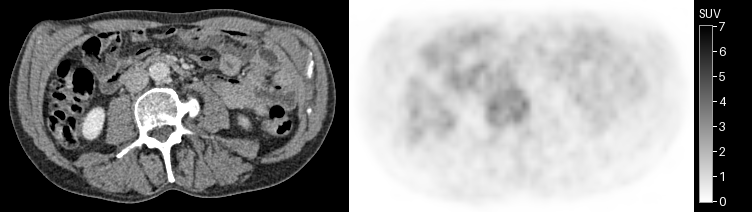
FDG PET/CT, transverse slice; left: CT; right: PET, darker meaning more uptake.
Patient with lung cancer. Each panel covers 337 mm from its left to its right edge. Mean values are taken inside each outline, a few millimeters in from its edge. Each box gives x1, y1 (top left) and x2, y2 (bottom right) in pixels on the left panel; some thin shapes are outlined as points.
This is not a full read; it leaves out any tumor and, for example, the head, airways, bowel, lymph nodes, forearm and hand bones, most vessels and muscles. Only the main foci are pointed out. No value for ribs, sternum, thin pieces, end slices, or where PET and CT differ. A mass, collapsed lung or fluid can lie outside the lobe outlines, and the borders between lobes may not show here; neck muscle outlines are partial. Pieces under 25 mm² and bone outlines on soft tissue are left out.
Abdomen.
Outlined structures:
Left kidney: x1=238 y1=116 x2=249 y2=127
Right kidney: x1=82 y1=107 x2=105 y2=139
Aorta: x1=149 y1=62 x2=169 y2=81; mean SUV 1.9
IVC: x1=126 y1=70 x2=148 y2=92; mean SUV 1.9
Left paraspinal muscles: x1=175 y1=142 x2=243 y2=187; mean SUV 0.6
Right paraspinal muscles: x1=89 y1=153 x2=163 y2=192; mean SUV 0.6
Left psoas muscle: x1=196 y1=85 x2=228 y2=130; mean SUV 0.7
Right psoas muscle: x1=106 y1=97 x2=132 y2=143; mean SUV 0.7
Vertebra: outline 161,88 177,94 181,104 178,124 189,131 181,133 180,141 169,147 172,181 167,175 163,153 157,147 141,143 118,156 141,135 135,116 136,100 147,91; mean SUV 2.6